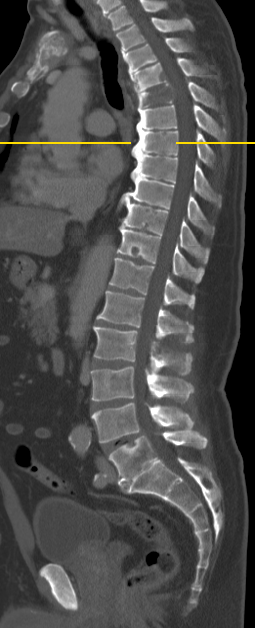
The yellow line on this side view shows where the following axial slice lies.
The line crosses the T7 vertebral body.
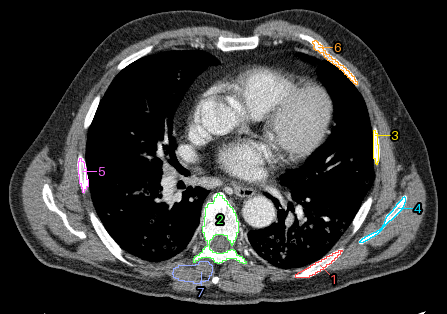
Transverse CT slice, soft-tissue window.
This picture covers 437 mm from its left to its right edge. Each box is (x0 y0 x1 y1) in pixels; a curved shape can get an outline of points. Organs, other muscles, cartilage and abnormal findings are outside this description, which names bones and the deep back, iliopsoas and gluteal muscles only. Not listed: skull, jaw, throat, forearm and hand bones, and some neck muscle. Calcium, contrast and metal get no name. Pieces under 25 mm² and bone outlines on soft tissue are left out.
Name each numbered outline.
1: left 7th rib
2: T7 vertebra
3: left 5th rib
4: left scapula
5: right 6th rib
6: left 4th rib
7: right deep back muscles
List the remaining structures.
Part of T6: (213 276 216 283)
Left 6th rib: (353 199 371 232)
Right 4th rib: (118 47 149 69)
Right 5th rib: (84 98 98 127)
Right 7th rib: outline 92,216 97,219 104,231 120,248 121,257 131,264 122,261 110,251 99,237
Sternum: (219 36 258 50)
Right scapula: outline 45,185 50,190 55,206 65,216 69,226 82,232 84,237 73,233 65,225 61,216 48,207 43,198
Left deep back muscles: (222 262 261 286)